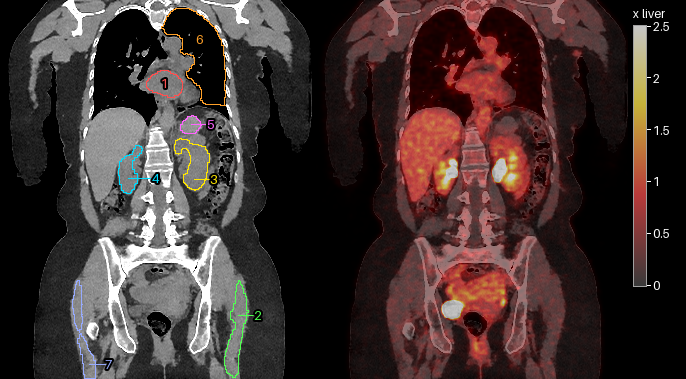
PET/CT with FDG, coronal reformat; CT on the left, PET fused with CT on the right.
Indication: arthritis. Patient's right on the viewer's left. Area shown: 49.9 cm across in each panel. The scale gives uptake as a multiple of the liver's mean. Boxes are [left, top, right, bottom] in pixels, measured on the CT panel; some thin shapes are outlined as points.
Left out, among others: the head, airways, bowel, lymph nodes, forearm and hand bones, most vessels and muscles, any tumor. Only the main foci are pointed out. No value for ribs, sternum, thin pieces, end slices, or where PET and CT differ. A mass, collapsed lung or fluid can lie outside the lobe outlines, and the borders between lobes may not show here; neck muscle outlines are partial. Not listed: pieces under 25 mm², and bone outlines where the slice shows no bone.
The plane lies in the middle of the trunk.
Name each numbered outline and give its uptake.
1: left atrium, mean uptake 0.9 times the liver's
2: left gluteus maximus, mean uptake 0.2 times the liver's
3: left kidney, mean uptake 1.5 times the liver's
4: right kidney, mean uptake 1.9 times the liver's
5: stomach, mean uptake 0.2 times the liver's
6: left upper lobe, mean uptake 0.2 times the liver's
7: right gluteus maximus, mean uptake 0.2 times the liver's
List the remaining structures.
Right adrenal gland: [140, 134, 143, 138]
Liver: [85, 106, 144, 200]; here 1.0 times the whole liver's mean
Left lower lobe: [208, 105, 228, 115] and [197, 101, 204, 104]
Right lower lobe: [93, 76, 156, 123]; mean uptake 0.2 times the liver's
Right middle lobe: [116, 75, 127, 80]
Right upper lobe: [93, 8, 157, 79]; mean uptake 0.2 times the liver's
Pancreas: [194, 135, 205, 144]
Myocardium: [181, 88, 196, 103]
Aorta: [160, 105, 174, 130] and [166, 38, 181, 49]; mean uptake 0.9 times the liver's
Pulmonary artery: [169, 54, 180, 62] and [150, 63, 157, 68] and [136, 70, 139, 73]
Left gluteus medius: [214, 244, 235, 310]; mean uptake 0.2 times the liver's
Right gluteus medius: [82, 244, 104, 317]; mean uptake 0.2 times the liver's
Left gluteus minimus: [214, 296, 217, 304]
Right gluteus minimus: [104, 284, 107, 293]
Left psoas: [172, 176, 187, 213]; mean uptake 0.1 times the liver's
Right psoas: [136, 179, 144, 195] and [134, 201, 139, 208]
Left ilium and ischium: outline 214,235 220,236 221,239 213,251 210,266 209,338 204,348 197,352 191,352 189,344 196,333 197,315 202,297 202,290 194,278 193,271 196,268 197,261 202,257 207,240; mean uptake 0.3 times the liver's
Right hip bone: outline 101,236 106,236 111,241 111,245 120,261 120,269 125,274 125,277 118,285 117,297 125,320 125,328 129,337 134,341 134,352 126,352 125,349 117,344 114,337 112,320 109,318 107,307 107,263 97,240; mean uptake 0.3 times the liver's
Sacrum: [121, 244, 193, 272]; mean uptake 0.5 times the liver's
Right femur: [86, 323, 97, 338]
Left scapula: outline 238,0 247,0 243,5 242,14 248,22 238,22 236,20 236,10 229,4 221,4 233,4 237,3 and [208, 1, 219, 4]; mean uptake 0.4 times the liver's
Right scapula: outline 65,0 73,0 76,8 86,13 98,11 83,15 80,21 81,32 79,34 73,35 72,33 72,30 77,25 77,19 63,4; mean uptake 0.3 times the liver's
Vertebrae (parts of 9 levels): [144, 0, 153, 4] and [161, 0, 179, 3] and [145, 5, 148, 7] and [149, 9, 165, 24] and [154, 25, 160, 29] and [147, 131, 165, 145] and [145, 148, 171, 164] and [145, 168, 171, 185] and [142, 191, 151, 202] and [166, 191, 172, 202] and outline 147,206 151,209 151,212 154,215 151,227 149,227 145,218 131,217 132,214 144,214 and [163, 208, 182, 225] and [130, 225, 153, 239] and [166, 225, 186, 239]; mean uptake 0.5 times the liver's
Right ribs: outline 136,5 141,6 143,9 146,10 146,13 143,10 131,8 124,9 121,12 115,14 117,10 123,8 124,6 and [99, 24, 105, 32] and [93, 39, 97, 47] and [91, 54, 95, 63] and [90, 70, 93, 80] and [89, 86, 93, 98] and [89, 106, 93, 118] and [83, 128, 86, 139] and [80, 150, 82, 159] and [85, 176, 87, 183]
Left ribs: [166, 6, 171, 13] and [197, 10, 208, 19] and [214, 25, 220, 33] and [222, 40, 227, 47] and [224, 53, 228, 62] and [226, 68, 229, 78] and [226, 85, 229, 98] and [226, 105, 231, 117] and [233, 126, 238, 138] and [237, 153, 239, 163]
On PET there is increased uptake at [175, 159, 190, 182], [190, 173, 199, 182] and [194, 156, 199, 159], in or next to the left kidney (brightest of these: peak above 2.5 times the liver's mean, the top of the scale). On PET there is increased uptake at [126, 159, 141, 184], in or next to the right kidney (peak above 2.5 times the liver's mean, the top of the scale).
There is increased uptake outside the named organs at [126, 300, 146, 318] and [186, 300, 187, 303] (highest among them: peak above 2.5 times the liver's mean, the top of the scale).